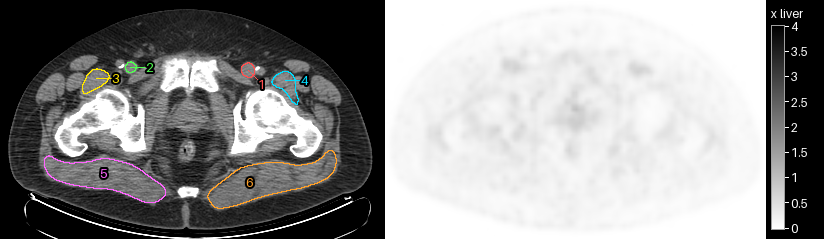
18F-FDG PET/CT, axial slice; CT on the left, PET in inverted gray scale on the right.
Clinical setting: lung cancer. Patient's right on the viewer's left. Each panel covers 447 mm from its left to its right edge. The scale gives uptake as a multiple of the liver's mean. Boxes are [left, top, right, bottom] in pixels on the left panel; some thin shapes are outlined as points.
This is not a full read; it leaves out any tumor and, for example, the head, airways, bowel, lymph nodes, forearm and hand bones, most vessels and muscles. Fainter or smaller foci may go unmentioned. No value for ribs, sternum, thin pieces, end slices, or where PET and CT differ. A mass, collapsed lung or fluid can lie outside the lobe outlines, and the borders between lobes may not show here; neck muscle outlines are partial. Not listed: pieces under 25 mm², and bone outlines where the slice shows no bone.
Pelvis.
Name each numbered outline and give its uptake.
1: left femoral vein
2: right femoral vein
3: right iliopsoas muscle, about 0.3 x liver
4: left iliopsoas muscle, about 0.3 x liver
5: right gluteus maximus, about 0.2 x liver
6: left gluteus maximus, about 0.2 x liver
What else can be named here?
Left femoral artery: [255, 66, 264, 74]
Right femoral artery: [116, 60, 123, 67]
Left acetabulum and ischium: [231, 104, 270, 153]; about 0.3 x liver
Left pubis: [190, 61, 217, 91]; about 0.4 x liver
Right acetabulum and ischium: [112, 106, 144, 151]; about 0.4 x liver
Right pubis: [161, 59, 188, 91]; about 0.2 x liver
Coccyx or lowest sacrum: [178, 188, 197, 196]
Left femur: [245, 89, 321, 157]; about 0.1 x liver
Right femur: [55, 89, 129, 156]; about 0.2 x liver